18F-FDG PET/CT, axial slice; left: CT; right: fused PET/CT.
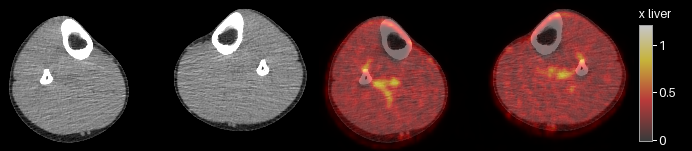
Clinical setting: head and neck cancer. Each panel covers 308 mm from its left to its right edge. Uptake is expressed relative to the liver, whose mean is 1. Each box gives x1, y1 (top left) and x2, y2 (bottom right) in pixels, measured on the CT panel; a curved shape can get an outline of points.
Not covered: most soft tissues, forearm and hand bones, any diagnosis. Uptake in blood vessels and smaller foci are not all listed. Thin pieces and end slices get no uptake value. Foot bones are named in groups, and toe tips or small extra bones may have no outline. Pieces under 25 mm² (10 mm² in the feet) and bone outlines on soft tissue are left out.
The slice passes through the lower legs.
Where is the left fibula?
At x1=256 y1=60 x2=268 y2=76.
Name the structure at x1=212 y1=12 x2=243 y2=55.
Left tibia, mean uptake 0.1 times the liver's.
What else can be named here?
Right tibia: x1=61 y1=19 x2=92 y2=60; mean uptake 0.1 times the liver's
Right fibula: x1=40 y1=69 x2=52 y2=84